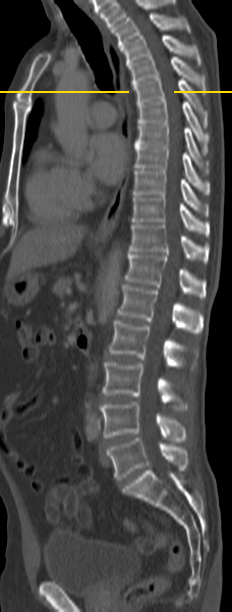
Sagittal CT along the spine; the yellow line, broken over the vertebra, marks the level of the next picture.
The line crosses the T5 vertebral body.
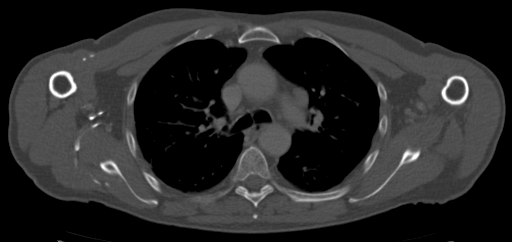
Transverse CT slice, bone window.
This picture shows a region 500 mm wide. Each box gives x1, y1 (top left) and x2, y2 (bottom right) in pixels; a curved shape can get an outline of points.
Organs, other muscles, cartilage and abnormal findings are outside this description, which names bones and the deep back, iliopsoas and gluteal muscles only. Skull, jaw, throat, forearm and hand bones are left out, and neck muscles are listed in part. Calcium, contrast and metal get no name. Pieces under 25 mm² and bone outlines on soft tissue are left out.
Anatomy:
- T5 vertebra: x1=237 y1=147 x2=268 y2=180 and x1=235 y1=187 x2=273 y2=206
- Part of T6: x1=261 y1=185 x2=270 y2=189
- Left 2nd rib: x1=319 y1=33 x2=348 y2=55
- Left 3rd rib: x1=378 y1=82 x2=385 y2=100
- Left 4th rib: x1=378 y1=116 x2=387 y2=135
- Left 5th rib: x1=363 y1=150 x2=377 y2=172
- Left 6th rib: outline 273,182 285,190 301,193 328,193 345,187 347,191 339,197 327,200 297,201
- Right 2nd rib: x1=175 y1=36 x2=190 y2=46
- Right 3rd rib: x1=127 y1=82 x2=136 y2=104
- Right 4th rib: x1=127 y1=132 x2=136 y2=157
- Right 5th rib: x1=144 y1=173 x2=160 y2=192
- Sternum: x1=238 y1=27 x2=279 y2=43
- Left humerus: x1=441 y1=75 x2=468 y2=106
- Right humerus: x1=49 y1=70 x2=76 y2=98
- Left scapula: outline 409,147 420,148 419,155 416,159 403,165 372,195 357,201 350,201 351,198 362,198 368,195 381,185 397,167 403,153
- Right scapula: outline 107,158 114,161 128,184 139,196 154,199 156,203 147,203 139,199 122,179 104,171 100,162
- Left deep back muscles: x1=261 y1=196 x2=297 y2=217
- Right deep back muscles: x1=214 y1=198 x2=251 y2=217